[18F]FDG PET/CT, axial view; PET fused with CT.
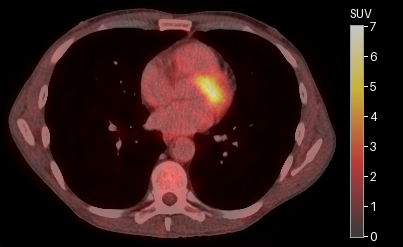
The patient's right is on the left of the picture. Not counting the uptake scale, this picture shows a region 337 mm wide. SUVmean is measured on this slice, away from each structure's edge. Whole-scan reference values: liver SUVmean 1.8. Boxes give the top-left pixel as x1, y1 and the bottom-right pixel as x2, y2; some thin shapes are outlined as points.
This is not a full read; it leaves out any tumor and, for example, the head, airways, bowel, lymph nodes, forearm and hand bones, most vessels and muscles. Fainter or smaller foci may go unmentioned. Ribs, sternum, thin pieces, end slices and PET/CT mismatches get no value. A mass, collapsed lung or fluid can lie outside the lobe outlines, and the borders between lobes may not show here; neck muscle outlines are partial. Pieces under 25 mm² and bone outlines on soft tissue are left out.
The slice passes through the chest.
| Structure | Location | Uptake |
|---|---|---|
| lower lobe of the left lung | x1=190 y1=101 x2=299 y2=209 | mean SUV 0.3, well below the liver |
| lower lobe of the right lung | x1=45 y1=96 x2=164 y2=208 | mean SUV 0.3, well below the liver |
| middle lobe of the right lung | x1=46 y1=30 x2=184 y2=114 | mean SUV 0.3, well below the liver |
| upper lobe of the left lung | x1=196 y1=30 x2=299 y2=118 | mean SUV 0.2, well below the liver |
| upper lobe of the right lung | x1=111 y1=29 x2=182 y2=38 | - |
| heart muscle | x1=196 y1=72 x2=233 y2=108 | mean SUV 3.7, well above the liver |
| left atrium | x1=153 y1=96 x2=213 y2=134 | mean SUV 1.8, similar to the liver |
| right atrium | x1=137 y1=56 x2=169 y2=104 | mean SUV 1.6, similar to the liver |
| left ventricle | x1=188 y1=79 x2=210 y2=100 | - |
| right ventricle | x1=174 y1=42 x2=219 y2=74 | mean SUV 1.8, similar to the liver |
| aorta | x1=171 y1=136 x2=195 y2=161 and x1=173 y1=76 x2=193 y2=97 | mean SUV 1.6, similar to the liver |
| left paraspinal muscles | x1=173 y1=216 x2=216 y2=234 | mean SUV 0.8 |
| right paraspinal muscles | x1=123 y1=216 x2=164 y2=234 | mean SUV 0.9 |
| left scapula | x1=291 y1=140 x2=321 y2=174 | - |
| right scapula | x1=17 y1=119 x2=34 y2=145 | - |
| sternum | x1=159 y1=19 x2=191 y2=30 | - |
| vertebrae (parts of two levels) | x1=136 y1=161 x2=204 y2=223 and x1=165 y1=218 x2=170 y2=228 | mean SUV 2.0 |
| right ribs | x1=97 y1=25 x2=105 y2=29 and x1=51 y1=41 x2=72 y2=63 and x1=39 y1=87 x2=47 y2=108 and x1=42 y1=127 x2=48 y2=148 and x1=51 y1=162 x2=64 y2=189 and x1=146 y1=193 x2=152 y2=201 and x1=91 y1=207 x2=125 y2=217 | - |
| left ribs | x1=243 y1=27 x2=252 y2=32 and x1=279 y1=47 x2=296 y2=66 and x1=300 y1=84 x2=306 y2=103 and x1=296 y1=124 x2=302 y2=144 and x1=280 y1=156 x2=292 y2=180 and x1=187 y1=191 x2=212 y2=215 and x1=215 y1=204 x2=259 y2=218 | - |